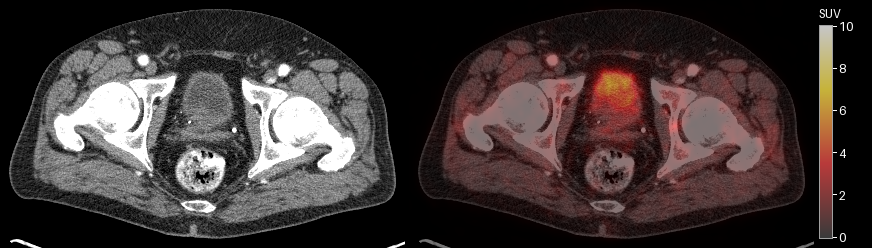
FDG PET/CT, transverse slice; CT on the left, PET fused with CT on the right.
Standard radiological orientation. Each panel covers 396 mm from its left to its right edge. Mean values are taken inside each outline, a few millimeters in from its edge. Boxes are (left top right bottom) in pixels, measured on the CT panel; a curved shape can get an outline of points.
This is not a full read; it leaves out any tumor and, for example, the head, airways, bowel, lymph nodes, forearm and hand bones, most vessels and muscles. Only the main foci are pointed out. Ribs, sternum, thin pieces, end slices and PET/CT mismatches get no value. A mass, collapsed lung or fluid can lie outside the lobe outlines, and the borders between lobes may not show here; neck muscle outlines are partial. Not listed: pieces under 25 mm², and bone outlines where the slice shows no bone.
Pelvis.
| Structure | Location | Uptake |
|---|---|---|
| urinary bladder | (182 72 232 124) | peak SUV 6.2 in this picture |
| left femoral artery | (278 65 290 76) | - |
| right femoral artery | (138 55 148 64) | - |
| left femoral vein | (263 69 276 82) | - |
| right femoral vein | (146 62 156 73) | - |
| left gluteus maximus | (224 166 370 221) | SUVmean about 0.8 |
| right gluteus maximus | (38 148 173 214) | SUVmean about 0.8 |
| right gluteus medius | (49 105 54 116) | - |
| left iliopsoas | (291 71 327 104) | SUVmean about 1.0 |
| right iliopsoas | (104 57 133 74) | SUVmean about 1.0 |
| left acetabulum, superior pubic ramus and ischium | outline 241,78 252,85 280,89 287,94 282,105 271,109 268,130 274,138 279,137 304,151 251,178 249,171 257,164 261,151 260,112 244,97 | SUVmean about 1.3 |
| right acetabulum, superior pubic ramus and ischium | outline 172,75 176,75 173,88 154,103 151,111 145,137 150,160 146,167 133,154 104,137 107,132 122,131 131,126 131,129 136,128 143,117 143,98 132,93 135,93 129,84 132,80 157,80 | SUVmean about 1.3 |
| coccyx or lowest sacrum | (183 200 213 211) | - |
| left femur | (273 96 354 171) | SUVmean about 0.6 |
| right femur | (53 82 138 150) | SUVmean about 0.6 |
Increased uptake in or close to the urinary bladder lies at (187 72 225 106); peak SUV 6.2 in this picture.